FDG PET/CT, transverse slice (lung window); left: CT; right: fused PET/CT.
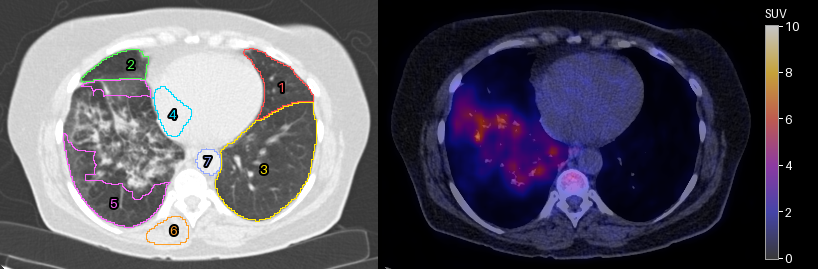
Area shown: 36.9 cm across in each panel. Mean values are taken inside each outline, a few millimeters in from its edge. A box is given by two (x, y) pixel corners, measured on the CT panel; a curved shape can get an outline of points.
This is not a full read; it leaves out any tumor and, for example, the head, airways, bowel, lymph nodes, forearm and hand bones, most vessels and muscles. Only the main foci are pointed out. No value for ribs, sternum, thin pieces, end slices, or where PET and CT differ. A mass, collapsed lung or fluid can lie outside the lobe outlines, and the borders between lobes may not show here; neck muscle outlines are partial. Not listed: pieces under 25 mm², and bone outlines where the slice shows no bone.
The slice passes through the chest.
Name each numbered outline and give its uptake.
1: left upper lobe, SUVmean about 0.2
2: right middle lobe, SUVmean about 0.6
3: left lower lobe, SUVmean about 0.4
4: right atrium, SUVmean about 1.3
5: right lower lobe, SUVmean about 0.8
6: right deep back muscles, SUVmean about 0.7
7: aorta, SUVmean about 1.4
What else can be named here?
Myocardium: outline (238, 63) (253, 66) (259, 72) (263, 85) (262, 105) (254, 121) (242, 133) (228, 141) (217, 141) (214, 136) (236, 128) (251, 113) (257, 99) (254, 76) (250, 71) (234, 71) (223, 80) (196, 116) (192, 106) (221, 71); SUVmean about 1.2
Left atrium: (189, 120)-(211, 139)
Left ventricle: (197, 71)-(256, 135); SUVmean about 1.2
Right ventricle: (164, 54)-(237, 107); SUVmean about 1.3
Inferior vena cava: (160, 125)-(179, 139)
Left deep back muscles: (197, 214)-(242, 241); SUVmean about 0.9
Vertebrae (parts of two levels): (175, 169)-(210, 207) and (180, 208)-(205, 225); SUVmean about 3.5
Right ribs: (107, 43)-(125, 53) and (67, 74)-(79, 91) and (57, 122)-(62, 144) and outline (69, 183) (90, 213) (107, 226) (119, 229) (122, 232) (112, 232) (90, 218) (75, 201) (70, 192) and (157, 191)-(176, 218)
Left ribs: (267, 48)-(291, 64) and (308, 80)-(319, 96) and (317, 122)-(322, 141) and (271, 176)-(314, 222) and (208, 190)-(231, 215)
An area of increased uptake lies in the right lung field, covering (70, 93)-(187, 190); peak SUV 6.5 in this picture.